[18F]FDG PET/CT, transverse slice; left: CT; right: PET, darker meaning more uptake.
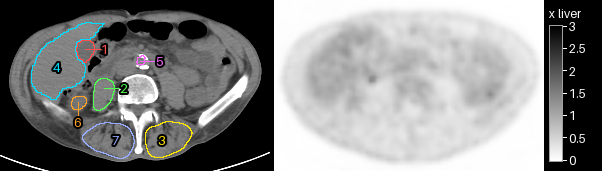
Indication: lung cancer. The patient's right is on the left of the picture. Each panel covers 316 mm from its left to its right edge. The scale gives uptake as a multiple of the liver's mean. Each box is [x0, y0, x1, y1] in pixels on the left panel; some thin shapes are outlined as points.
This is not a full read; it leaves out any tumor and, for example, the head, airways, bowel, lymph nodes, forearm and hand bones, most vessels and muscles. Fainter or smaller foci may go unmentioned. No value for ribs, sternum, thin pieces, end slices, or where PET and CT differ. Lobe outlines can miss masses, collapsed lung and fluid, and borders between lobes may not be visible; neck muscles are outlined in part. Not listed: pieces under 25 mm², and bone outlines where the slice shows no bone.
Level of the iliac crests.
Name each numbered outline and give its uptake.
1: gallbladder, mean uptake 0.7 times the liver's
2: right psoas, mean uptake 0.4 times the liver's
3: left deep back muscles, mean uptake 0.4 times the liver's
4: liver, here 1.0 times the whole liver's mean
5: aorta
6: right kidney
7: right deep back muscles, mean uptake 0.4 times the liver's
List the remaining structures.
Inferior vena cava: [122, 61, 131, 68]
Left psoas: [160, 73, 182, 106]; mean uptake 0.3 times the liver's
Left ilium: outline 245,75 247,83 240,96 200,126 201,115; mean uptake 0.6 times the liver's
Right ilium: [44, 101, 63, 113]
Vertebrae (parts of two levels): [118, 74, 157, 103] and outline 125,112 133,114 137,120 147,112 151,115 151,120 143,126 141,131 140,152 135,151 137,139 134,123 130,119 124,118 and [154, 112, 157, 119]; mean uptake 0.8 times the liver's